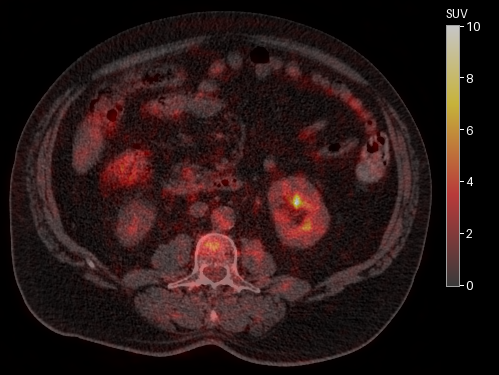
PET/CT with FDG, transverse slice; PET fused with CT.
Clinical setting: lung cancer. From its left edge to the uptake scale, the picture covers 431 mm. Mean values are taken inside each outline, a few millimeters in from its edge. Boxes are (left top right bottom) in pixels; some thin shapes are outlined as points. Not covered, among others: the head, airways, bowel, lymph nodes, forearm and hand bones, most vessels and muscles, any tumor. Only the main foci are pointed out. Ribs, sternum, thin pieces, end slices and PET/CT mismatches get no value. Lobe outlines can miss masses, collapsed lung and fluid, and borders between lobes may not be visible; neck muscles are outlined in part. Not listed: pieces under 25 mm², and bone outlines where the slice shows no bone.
The slice passes through the abdomen.
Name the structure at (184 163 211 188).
Pancreas, SUVmean 1.4.
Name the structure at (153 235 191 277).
Right psoas, SUVmean 0.7.
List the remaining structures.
Left kidney: (267 177 329 248); SUVmean 2.6
Liver: (72 121 103 173)
Right kidney: (116 203 154 245); SUVmean 1.6
Vertebra: (169 234 258 291); SUVmean 2.8
Aorta: (212 206 235 230); SUVmean 2.3
Left psoas: (243 240 272 279); SUVmean 1.6
Left deep back muscles: (219 292 280 331); SUVmean 0.7
Right deep back muscles: (139 289 208 327); SUVmean 0.8
Inferior vena cava: (190 201 208 216)
On PET there is increased uptake at (287 193 311 209) and (300 218 311 231), in or next to the left kidney (highest among them: peak above SUV 10, the top of the scale).